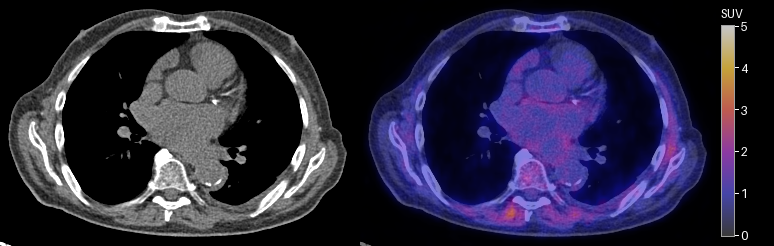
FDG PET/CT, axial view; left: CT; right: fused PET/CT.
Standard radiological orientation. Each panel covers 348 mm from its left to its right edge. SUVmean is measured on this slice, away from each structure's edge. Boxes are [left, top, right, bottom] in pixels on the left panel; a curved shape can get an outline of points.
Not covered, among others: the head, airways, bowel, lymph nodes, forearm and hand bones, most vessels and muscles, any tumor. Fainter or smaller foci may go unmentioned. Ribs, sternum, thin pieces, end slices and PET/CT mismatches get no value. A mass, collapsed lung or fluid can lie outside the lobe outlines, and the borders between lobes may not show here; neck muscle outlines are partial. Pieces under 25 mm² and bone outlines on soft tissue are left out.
The slice passes through the chest.
| Structure | Location | Uptake |
|---|---|---|
| lower lobe of the left lung | [211, 140, 296, 204] and [230, 148, 237, 155] | mean SUV 0.5 |
| lower lobe of the right lung | [66, 132, 158, 203] | mean SUV 0.4 |
| middle lobe of the right lung | [89, 76, 144, 134] | mean SUV 0.3 |
| upper lobe of the left lung | [206, 30, 301, 146] | mean SUV 0.3 |
| upper lobe of the right lung | outline 130,32 185,35 184,39 162,52 145,75 103,79 88,95 90,120 102,134 66,151 63,107 69,89 97,52 116,36 | mean SUV 0.3 |
| left atrium | [151, 103, 221, 149] | mean SUV 1.2 |
| right atrium | [146, 60, 165, 85] | - |
| aorta | [165, 70, 202, 100] and [196, 158, 227, 188] | mean SUV 1.2 |
| right ventricular outflow tract where it becomes the main pulmonary artery | [193, 44, 233, 85] | mean SUV 1.1 |
| left paraspinal muscles | [174, 207, 215, 225] | mean SUV 1.6 |
| right paraspinal muscles | [133, 204, 162, 222] | - |
| left scapula | outline 322,149 324,156 320,164 309,173 294,192 285,196 290,188 301,181 310,159 | - |
| right scapula | outline 31,123 34,124 35,132 45,146 49,166 58,177 59,184 48,172 41,151 29,137 | - |
| sternum | [163, 19, 200, 32] | - |
| vertebrae (parts of two levels) | [153, 150, 189, 191] and [153, 198, 190, 208] and [165, 210, 172, 220] | mean SUV 1.6 |
| right ribs | [68, 58, 87, 82] and [56, 92, 64, 111] and [56, 124, 64, 149] and outline 63,166 66,166 72,172 88,205 80,200 66,182 63,175 and [121, 183, 153, 207] | - |
| left ribs | [274, 56, 295, 82] and [300, 100, 307, 126] and [291, 145, 304, 171] and outline 283,182 286,183 281,194 258,214 250,216 259,208 263,198 and [189, 185, 202, 203] | - |
There is a focus of increased uptake in the right paraspinal muscles (SUV up to 3.0 here), at [146, 208, 154, 217].